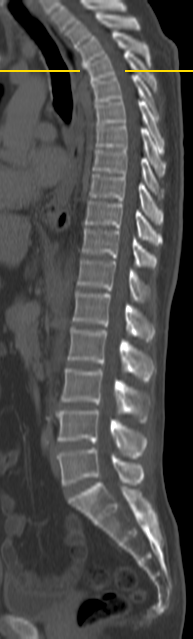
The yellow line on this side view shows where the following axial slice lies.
The line crosses the T4 vertebral body.
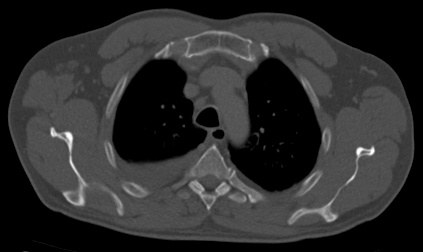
Axial CT, bone window.
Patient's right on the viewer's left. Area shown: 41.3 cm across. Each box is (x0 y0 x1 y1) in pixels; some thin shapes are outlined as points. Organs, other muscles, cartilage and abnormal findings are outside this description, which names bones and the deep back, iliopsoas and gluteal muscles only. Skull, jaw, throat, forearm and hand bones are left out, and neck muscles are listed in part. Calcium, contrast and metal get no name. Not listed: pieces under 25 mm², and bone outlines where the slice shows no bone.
[{"structure": "T4 vertebra", "location": "(190 145 229 178) and (189 185 228 209)"}, {"structure": "part of T5", "location": "(229 193 245 201) and (215 182 229 192) and (189 180 203 190)"}, {"structure": "left 2nd rib", "location": "(301 79 319 107)"}, {"structure": "left 3rd rib", "location": "(323 128 329 152)"}, {"structure": "left 4th rib", "location": "(295 171 320 196)"}, {"structure": "left 5th rib", "location": "outline 229,174 235,174 237,179 251,189 254,195 255,191 260,194 260,198 256,201 251,201 246,193 230,184 228,181"}, {"structure": "right 1st rib", "location": "(155 48 168 58)"}, {"structure": "right 2nd rib", "location": "(106 77 126 116)"}, {"structure": "right 3rd rib", "location": "(106 142 115 167)"}, {"structure": "right 4th rib", "location": "(123 182 148 196)"}, {"structure": "right 5th rib", "location": "(175 171 189 186)"}, {"structure": "sternum", "location": "(184 30 252 60)"}, {"structure": "left scapula", "location": "outline 357,145 365,148 373,145 374,152 358,160 355,176 334,199 331,209 337,217 327,221 317,213 309,213 290,223 288,219 297,209 319,207 335,195 354,172"}, {"structure": "right scapula", "location": "outline 51,127 72,134 72,160 76,168 87,183 95,180 117,195 123,205 121,214 110,194 95,187 86,191 83,205 73,204 64,196 63,191 76,187 77,179 68,161 67,146 50,134"}, {"structure": "left deep back muscles", "location": "(215 199 249 219)"}, {"structure": "right deep back muscles", "location": "(167 196 203 218)"}]